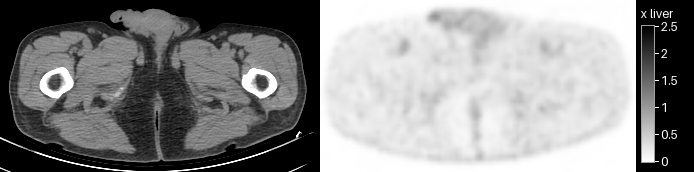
PET/CT with FDG, transverse slice; CT on the left, PET in inverted gray scale on the right.
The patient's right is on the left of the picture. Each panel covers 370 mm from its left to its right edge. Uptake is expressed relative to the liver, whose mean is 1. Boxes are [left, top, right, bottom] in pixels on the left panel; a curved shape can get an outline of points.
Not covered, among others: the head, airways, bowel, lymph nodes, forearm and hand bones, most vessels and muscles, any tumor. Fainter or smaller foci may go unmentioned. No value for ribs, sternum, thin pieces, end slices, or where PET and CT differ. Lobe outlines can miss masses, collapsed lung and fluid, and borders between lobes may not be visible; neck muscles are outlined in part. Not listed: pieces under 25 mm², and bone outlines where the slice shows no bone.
Upper thighs.
On this slice:
- Left gluteus maximus: [188, 108, 259, 148]; mean uptake 0.3 times the liver's
- Right gluteus maximus: [49, 114, 129, 150]; mean uptake 0.2 times the liver's
- Left femur: [242, 68, 276, 97]; mean uptake 0.3 times the liver's
- Right femur: [40, 67, 73, 98]; mean uptake 0.3 times the liver's